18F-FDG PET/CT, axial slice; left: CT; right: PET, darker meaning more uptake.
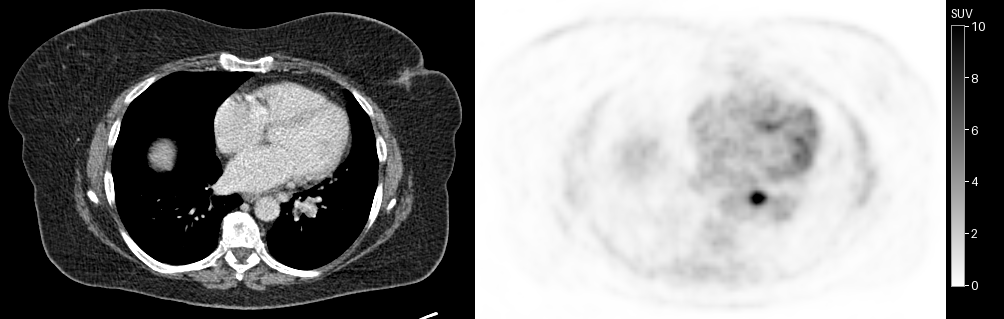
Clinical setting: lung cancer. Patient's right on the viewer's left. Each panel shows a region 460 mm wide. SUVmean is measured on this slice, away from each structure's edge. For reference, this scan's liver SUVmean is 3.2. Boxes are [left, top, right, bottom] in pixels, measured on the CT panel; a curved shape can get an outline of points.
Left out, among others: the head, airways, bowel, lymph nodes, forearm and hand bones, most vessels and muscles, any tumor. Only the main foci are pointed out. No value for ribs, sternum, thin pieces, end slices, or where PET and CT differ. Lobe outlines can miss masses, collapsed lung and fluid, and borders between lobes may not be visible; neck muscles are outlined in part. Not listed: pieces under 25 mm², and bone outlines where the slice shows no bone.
Thoracic level.
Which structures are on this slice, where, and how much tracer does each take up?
On this slice:
Liver: [153, 144, 169, 163]
Left lower lobe: [267, 187, 371, 269]; SUVmean 0.7, well below the liver
Right lower lobe: [112, 141, 242, 263]; SUVmean 0.7, well below the liver
Right middle lobe: [116, 72, 249, 156]; SUVmean 0.4, well below the liver
Left upper lobe: [315, 90, 377, 200]; SUVmean 0.7, well below the liver
Myocardium: outline 321,101 329,101 345,110 349,120 349,139 339,163 328,174 319,179 303,179 300,172 322,164 337,146 340,118 336,112 324,109 300,128 276,124 303,107; SUVmean 3.7, above the liver
Left atrium: [227, 144, 299, 191]; SUVmean 2.6, below the liver
Right atrium: [213, 95, 263, 152]; SUVmean 2.3, below the liver
Left ventricle: [272, 110, 340, 171]; SUVmean 3.6, similar to the liver
Right ventricle: [247, 81, 325, 126]; SUVmean 2.4, below the liver
Aorta: [255, 197, 279, 220]; SUVmean 2.3, below the liver
Left deep back muscles: [246, 267, 285, 285]; SUVmean 1.4
Right deep back muscles: [198, 267, 234, 285]; SUVmean 1.8
Left scapula: [388, 200, 394, 208]
Right scapula: [88, 192, 96, 201]
Sternum: [230, 58, 265, 71]
Vertebrae (parts of three levels): [224, 213, 260, 248] and [226, 252, 235, 260] and [247, 255, 259, 260] and [229, 261, 257, 273] and [236, 274, 242, 279]
Right ribs: [124, 78, 152, 102] and [109, 121, 118, 146] and [106, 172, 114, 205] and outline 123,234 144,254 166,266 197,263 211,255 221,243 224,251 208,266 167,273 153,269 139,259
Left ribs: [353, 92, 372, 116] and [377, 138, 385, 160] and [367, 187, 382, 228] and outline 261,244 265,252 279,264 296,270 317,273 311,276 300,276 270,266 258,251
Focal uptake in the chest, left of the midline, next to the left lower lobe and the aorta, at [273, 192, 292, 206]: peak above SUV 10, the top of the scale.